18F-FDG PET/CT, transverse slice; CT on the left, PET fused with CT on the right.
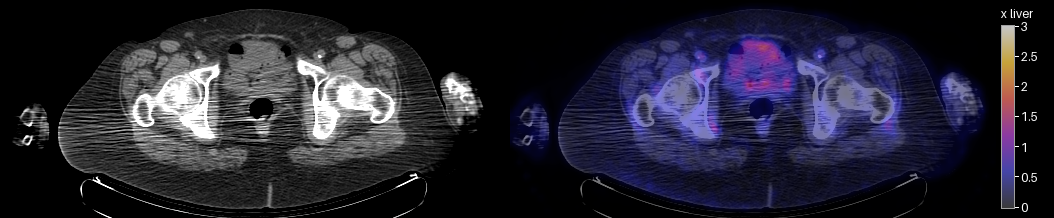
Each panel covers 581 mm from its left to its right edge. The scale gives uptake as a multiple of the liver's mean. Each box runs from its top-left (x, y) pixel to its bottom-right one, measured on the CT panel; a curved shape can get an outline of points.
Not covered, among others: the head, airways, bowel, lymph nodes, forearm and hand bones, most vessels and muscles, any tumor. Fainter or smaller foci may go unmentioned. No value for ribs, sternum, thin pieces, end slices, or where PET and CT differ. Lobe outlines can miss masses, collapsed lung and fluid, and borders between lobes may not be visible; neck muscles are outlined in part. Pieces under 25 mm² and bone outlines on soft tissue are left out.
Pelvis.
The urinary bladder is at (255, 46) to (273, 60) and (278, 78) to (291, 89), peak uptake 1.6 times the liver's mean. The left femoral artery is at (317, 50) to (324, 57). Right femoral artery: (194, 52) to (200, 58). The left femoral vein is at (313, 53) to (318, 59). The right femoral vein is at (199, 56) to (206, 62). Left gluteus maximus (291, 125) to (402, 167): mean uptake 0.3 times the liver's. Right gluteus maximus, (134, 129) to (244, 169), mean uptake 0.3 times the liver's. The right gluteus medius is at (125, 88) to (133, 102). Left iliopsoas, (332, 55) to (364, 80), mean uptake 0.3 times the liver's. Right iliopsoas (168, 54) to (190, 69): mean uptake 0.4 times the liver's. Left acetabulum, superior pubic ramus and ischium, outline (298, 60) (317, 66) (328, 75) (317, 88) (338, 109) (340, 116) (331, 133) (322, 139) (313, 134) (314, 80) (310, 75) (299, 71), mean uptake 0.5 times the liver's. The right hip bone around the acetabulum is at (180, 65) to (219, 138), mean uptake 0.6 times the liver's. The left femur is at (323, 74) to (394, 122), mean uptake 0.2 times the liver's. Right femur (132, 74) to (201, 126): mean uptake 0.3 times the liver's.